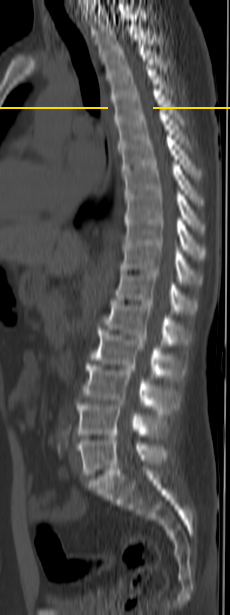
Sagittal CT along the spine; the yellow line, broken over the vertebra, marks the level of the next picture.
The slice is at T5.
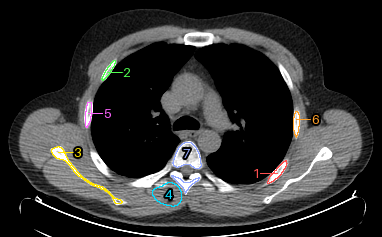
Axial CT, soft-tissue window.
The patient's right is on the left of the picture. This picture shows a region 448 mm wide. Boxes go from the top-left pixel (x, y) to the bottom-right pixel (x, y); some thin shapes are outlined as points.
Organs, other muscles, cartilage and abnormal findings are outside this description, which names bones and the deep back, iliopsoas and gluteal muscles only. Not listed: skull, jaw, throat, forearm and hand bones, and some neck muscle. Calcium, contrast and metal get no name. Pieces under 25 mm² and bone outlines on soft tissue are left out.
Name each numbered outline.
1: left 5th rib
2: right 3rd rib
3: right scapula
4: right deep back muscles
5: right 4th rib
6: left 4th rib
7: T5 vertebra
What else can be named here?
Part of T6: (171, 172) to (181, 177) and (190, 173) to (199, 178) and (157, 182) to (164, 185)
Left 3rd rib: (279, 64) to (292, 88)
Left 6th rib: (218, 181) to (230, 189)
Right 5th rib: (91, 152) to (108, 176)
Right 6th rib: outline (169, 166) (169, 169) (149, 186) (133, 184) (137, 180) (159, 173)
Sternum: (184, 32) to (213, 45)
Left scapula: outline (324, 147) (331, 152) (330, 157) (316, 161) (302, 177) (290, 182) (277, 195) (275, 194) (269, 201) (265, 201) (274, 191) (280, 190) (288, 180) (301, 176)
Left deep back muscles: (190, 184) to (220, 207)